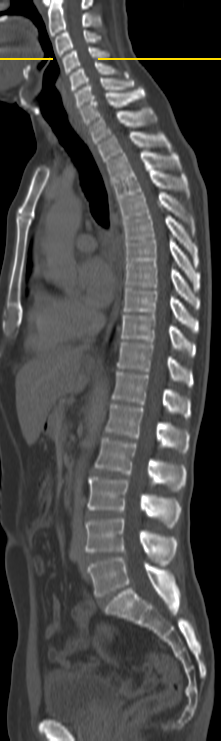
Sagittal CT along the spine; the yellow line, broken over the vertebra, marks the level of the next picture.
The line crosses the C4 vertebral body.
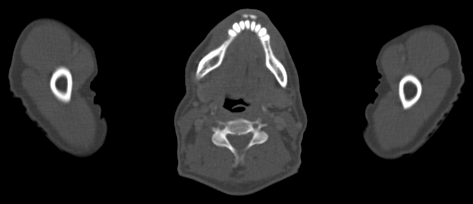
Transverse CT slice, bone window.
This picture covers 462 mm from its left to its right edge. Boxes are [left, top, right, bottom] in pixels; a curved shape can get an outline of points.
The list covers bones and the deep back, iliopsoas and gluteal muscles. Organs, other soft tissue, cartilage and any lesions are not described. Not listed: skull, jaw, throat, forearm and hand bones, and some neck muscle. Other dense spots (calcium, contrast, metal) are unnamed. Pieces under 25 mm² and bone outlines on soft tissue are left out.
[{"structure": "C4 vertebra", "location": "outline 240,118 248,121 259,118 259,122 265,124 259,131 265,132 267,139 246,148 254,136 251,131 226,134 236,153 242,155 242,163 234,166 235,155 228,147 212,142 212,127 219,127 222,131 225,126 219,121 225,123"}, {"structure": "left humerus", "location": "[398, 73, 421, 110]"}, {"structure": "right humerus", "location": "[50, 65, 72, 103]"}]